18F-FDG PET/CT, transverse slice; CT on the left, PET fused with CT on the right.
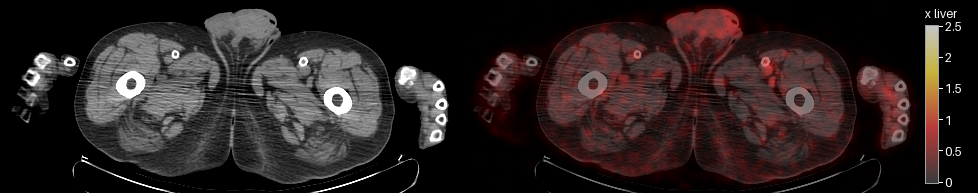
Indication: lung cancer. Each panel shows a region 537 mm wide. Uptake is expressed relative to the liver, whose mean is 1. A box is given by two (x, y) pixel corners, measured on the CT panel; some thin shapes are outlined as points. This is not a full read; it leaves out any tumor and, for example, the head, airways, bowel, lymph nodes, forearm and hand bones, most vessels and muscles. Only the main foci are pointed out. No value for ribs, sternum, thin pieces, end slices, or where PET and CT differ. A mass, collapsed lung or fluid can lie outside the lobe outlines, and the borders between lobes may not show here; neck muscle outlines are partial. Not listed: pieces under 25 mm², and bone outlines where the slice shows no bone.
Level of the upper thighs, below the pelvic bones.
The left gluteus maximus is at (305, 137)-(335, 158). Right gluteus maximus, (123, 123)-(159, 150), mean uptake 0.2 times the liver's. Left femur, (324, 87)-(351, 114), mean uptake 0.1 times the liver's. The right femur is at (116, 71)-(145, 98), mean uptake 0.2 times the liver's.